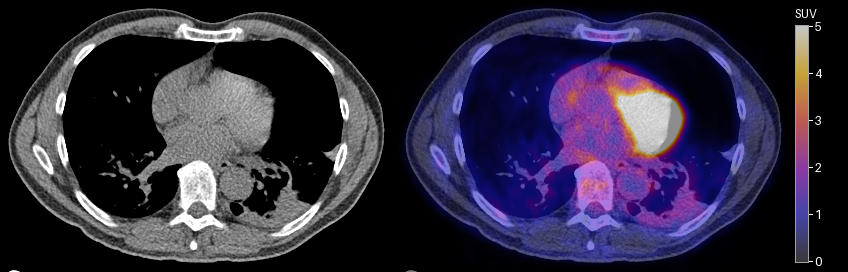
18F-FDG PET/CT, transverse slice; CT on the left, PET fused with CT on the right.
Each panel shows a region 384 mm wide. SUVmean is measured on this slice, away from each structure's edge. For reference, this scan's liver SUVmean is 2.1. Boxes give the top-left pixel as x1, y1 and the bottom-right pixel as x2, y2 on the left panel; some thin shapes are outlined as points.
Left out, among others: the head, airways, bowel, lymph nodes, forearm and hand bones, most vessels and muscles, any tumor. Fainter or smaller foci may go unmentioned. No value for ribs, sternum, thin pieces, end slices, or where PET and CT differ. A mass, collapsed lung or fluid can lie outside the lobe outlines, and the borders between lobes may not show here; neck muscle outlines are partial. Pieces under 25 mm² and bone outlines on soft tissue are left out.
Chest.
| Structure | Location | Uptake |
|---|---|---|
| left lower lobe | x1=286 y1=142 x2=311 y2=150 | - |
| right lower lobe | x1=64 y1=125 x2=180 y2=217 | SUVmean 0.9, below the liver |
| right middle lobe | x1=63 y1=36 x2=197 y2=137 | SUVmean 0.5, well below the liver |
| left upper lobe | x1=215 y1=41 x2=341 y2=151 | SUVmean 0.2, well below the liver |
| right upper lobe | x1=181 y1=41 x2=211 y2=55 | - |
| myocardium | x1=225 y1=92 x2=277 y2=146 | above SUV 5, the top of the scale |
| left atrium | x1=168 y1=122 x2=236 y2=158 | SUVmean 1.8, similar to the liver |
| right atrium | x1=151 y1=68 x2=185 y2=123 | SUVmean 1.9, similar to the liver |
| left ventricle | x1=220 y1=102 x2=254 y2=132 | - |
| right ventricle | x1=203 y1=67 x2=259 y2=97 | SUVmean 2.5, above the liver |
| aorta | x1=220 y1=167 x2=253 y2=200 and x1=180 y1=91 x2=210 y2=121 | SUVmean 1.6, below the liver |
| left deep back muscles | x1=200 y1=228 x2=251 y2=249 | SUVmean 0.6 |
| right deep back muscles | x1=140 y1=224 x2=190 y2=246 | SUVmean 0.6 |
| right scapula | x1=33 y1=145 x2=53 y2=173 | - |
| sternum | x1=184 y1=26 x2=234 y2=42 | - |
| vertebrae (parts of two levels) | x1=178 y1=162 x2=214 y2=211 and x1=169 y1=213 x2=227 y2=229 and x1=191 y1=241 x2=196 y2=247 | SUVmean 2.1 |
| right ribs | x1=74 y1=45 x2=93 y2=64 and x1=57 y1=93 x2=65 y2=114 and x1=58 y1=136 x2=68 y2=166 and outline 77,191 105,213 116,226 103,223 92,215 78,200 | - |
| left ribs | x1=314 y1=53 x2=333 y2=74 and x1=340 y1=99 x2=347 y2=120 and x1=334 y1=144 x2=345 y2=175 and outline 314,205 317,205 316,211 304,224 288,234 272,235 295,219 301,218 | - |